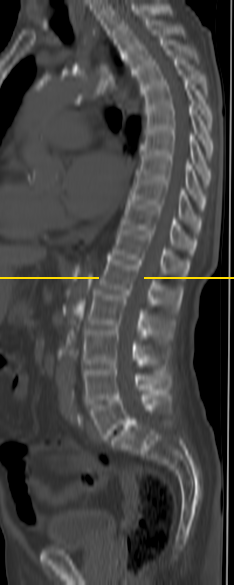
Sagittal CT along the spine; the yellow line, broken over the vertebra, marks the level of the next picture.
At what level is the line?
The line crosses the L1 vertebral body.
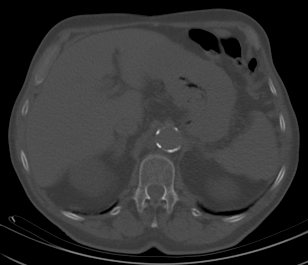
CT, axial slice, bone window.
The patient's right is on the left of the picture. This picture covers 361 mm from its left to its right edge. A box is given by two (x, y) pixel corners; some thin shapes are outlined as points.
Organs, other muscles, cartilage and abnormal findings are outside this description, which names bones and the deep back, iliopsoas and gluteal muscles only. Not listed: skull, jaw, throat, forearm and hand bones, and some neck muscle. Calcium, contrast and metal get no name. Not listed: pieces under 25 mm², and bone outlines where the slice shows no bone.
Anatomy:
- Part of T12: (152, 220)-(156, 227)
- L1 vertebra: (134, 155)-(178, 213)
- Left 8th rib: (269, 80)-(276, 94)
- Left 9th rib: (280, 115)-(284, 130)
- Left 10th rib: (272, 167)-(284, 188)
- Left 11th rib: (223, 214)-(244, 222)
- Left 12th rib: (191, 209)-(199, 216)
- Right 8th rib: (35, 77)-(41, 84)
- Right 9th rib: (22, 100)-(27, 115)
- Right 10th rib: (21, 151)-(28, 171)
- Right 11th rib: (62, 212)-(83, 220)
- Right 12th rib: (110, 206)-(120, 214)
- Left deep back muscles: (162, 209)-(222, 241)
- Right deep back muscles: (90, 211)-(148, 236)